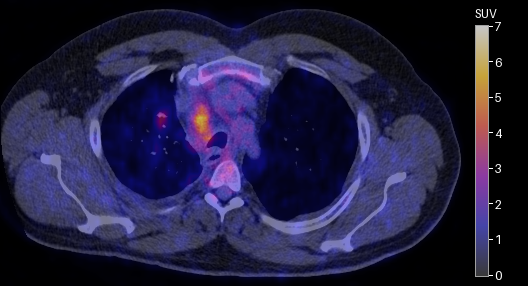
FDG PET/CT, transverse slice; PET fused with CT.
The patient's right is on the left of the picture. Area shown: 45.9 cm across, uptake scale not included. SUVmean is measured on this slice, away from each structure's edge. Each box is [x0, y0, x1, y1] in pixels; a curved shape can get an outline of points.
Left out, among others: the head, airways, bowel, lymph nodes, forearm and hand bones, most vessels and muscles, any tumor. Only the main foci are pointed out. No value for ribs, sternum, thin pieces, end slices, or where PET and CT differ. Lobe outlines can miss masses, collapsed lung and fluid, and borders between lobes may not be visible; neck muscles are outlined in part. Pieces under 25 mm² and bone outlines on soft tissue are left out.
The slice passes through the chest.
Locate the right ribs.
At [177, 65, 200, 85] and [123, 65, 154, 87] and [91, 121, 100, 157].
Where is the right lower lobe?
At [131, 184, 159, 198].
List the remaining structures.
Aorta: [243, 131, 251, 143]
Left scapula: outline 400,172 405,173 405,177 387,188 382,208 351,235 351,249 333,247 325,250 321,247 326,240 345,237 377,209 383,201 387,179
Left deep back muscles: [228, 210, 260, 237]; SUVmean 0.7
Left upper lobe: [243, 70, 357, 186]; SUVmean 0.5
Right scapula: outline 43,154 59,156 63,183 88,211 96,215 126,217 132,223 132,229 127,231 119,223 105,223 91,232 81,230 78,227 87,221 87,217 77,201 62,187 57,169 42,162; SUVmean 0.8
Left lower lobe: [243, 167, 339, 218]; SUVmean 0.5
Vertebrae (parts of two levels): [211, 161, 239, 190] and [208, 193, 216, 198] and [206, 195, 242, 220]; SUVmean 2.5
Right deep back muscles: [181, 204, 217, 232]; SUVmean 0.6
Right upper lobe: [102, 71, 200, 196]; SUVmean 0.8
Sternum: [200, 55, 264, 82]
Left ribs: [297, 61, 328, 78] and [263, 71, 269, 84] and [358, 113, 368, 160] and outline 358,179 356,189 342,211 322,226 308,231 286,232 262,219 264,215 291,224 319,218
There is a focus of increased uptake in the chest, right of the midline (peak SUV 5.9 in this picture), at [194, 106, 211, 140].